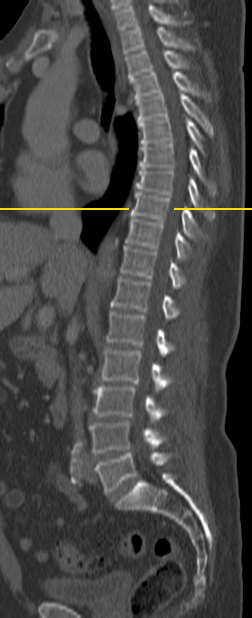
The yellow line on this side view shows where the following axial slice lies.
The slice is at T9.
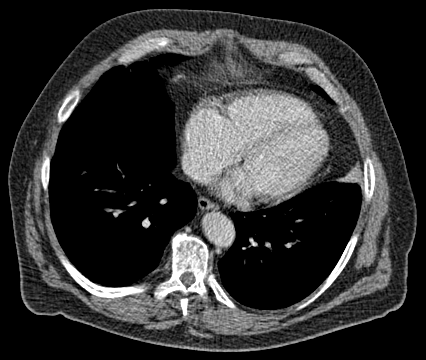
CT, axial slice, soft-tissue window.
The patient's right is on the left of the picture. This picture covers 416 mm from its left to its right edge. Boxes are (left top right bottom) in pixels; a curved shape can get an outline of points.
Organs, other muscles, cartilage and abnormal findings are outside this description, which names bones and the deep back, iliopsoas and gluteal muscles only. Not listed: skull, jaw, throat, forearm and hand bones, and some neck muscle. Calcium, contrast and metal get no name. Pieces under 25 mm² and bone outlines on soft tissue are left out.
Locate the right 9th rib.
Outline 66,264 96,287 145,289 117,297 96,295 73,277.
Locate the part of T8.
At (181 299 186 313).
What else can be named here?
T9 vertebra: (155 236 208 297)
Right 7th rib: (58 91 77 121)
Right 8th rib: (43 159 49 189)
Left 7th rib: (364 162 372 198)
Left 8th rib: outline 352,239 356,240 348,260 334,280 314,300 298,309 323,289
Right deep back muscles: (115 294 179 320)
Left deep back muscles: (189 299 246 330)
Left 9th rib: (207 276 233 307)